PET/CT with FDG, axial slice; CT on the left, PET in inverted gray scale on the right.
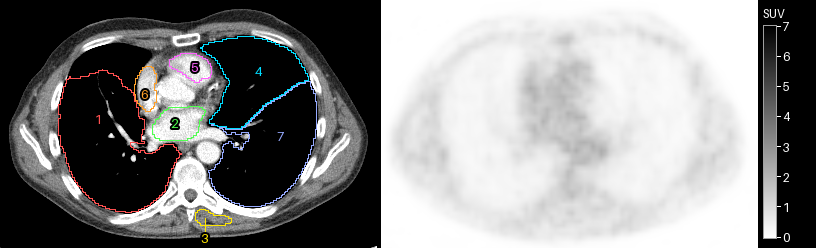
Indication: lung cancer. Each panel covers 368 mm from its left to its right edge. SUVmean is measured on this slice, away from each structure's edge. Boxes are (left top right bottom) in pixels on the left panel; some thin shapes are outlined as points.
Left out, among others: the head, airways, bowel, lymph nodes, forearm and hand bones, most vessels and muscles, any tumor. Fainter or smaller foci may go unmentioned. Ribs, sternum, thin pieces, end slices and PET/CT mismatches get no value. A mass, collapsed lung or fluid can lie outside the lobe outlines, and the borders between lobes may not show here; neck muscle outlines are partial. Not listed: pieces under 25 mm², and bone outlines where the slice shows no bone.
The slice passes through the chest.
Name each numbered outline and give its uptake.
1: lower lobe of the right lung, mean SUV 0.3
2: left atrium, mean SUV 1.6
3: left paraspinal muscles, mean SUV 0.8
4: upper lobe of the left lung, mean SUV 0.3
5: top of the right ventricular outflow tract or start of the pulmonary artery, mean SUV 1.5
6: right atrium, mean SUV 1.5
7: lower lobe of the left lung, mean SUV 0.3
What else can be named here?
Middle lobe of the right lung: (68 44 150 91); mean SUV 0.3
Aorta: (157 78 193 102) and (195 141 221 163); mean SUV 1.8
Pulmonary artery: (200 79 207 83)
Right paraspinal muscles: (152 209 185 226); mean SUV 0.8
Left scapula: outline 346,134 348,136 347,144 333,157 321,173 314,176 314,170 324,162 331,149
Right scapula: outline 22,126 37,142 50,163 49,168 41,163 34,149 23,137 20,131
Sternum: (172 33 200 45)
Vertebrae (parts of two levels): outline 192,159 204,169 202,192 221,207 221,212 212,211 202,203 191,206 179,203 170,211 162,212 179,192 179,183 174,178 177,163 181,161 179,169 188,172 194,166 and (186 209 193 220)
Right ribs: (83 38 113 49) and (51 84 62 109) and (49 133 59 157) and (63 176 81 198) and outline 172,183 176,188 175,193 158,211 133,222 112,222 117,216 136,213 151,206
Left ribs: (259 32 290 46) and (309 73 321 94) and (317 118 324 137) and (300 158 315 183) and outline 206,183 228,203 247,209 271,206 275,209 261,217 231,211 206,193